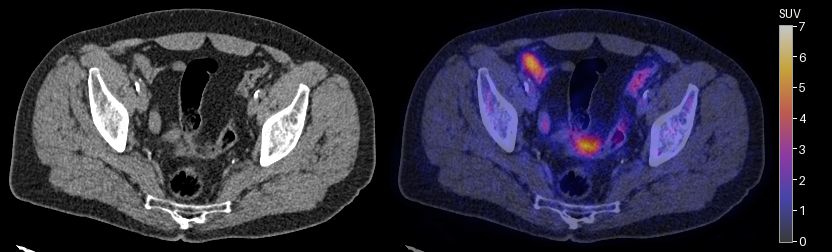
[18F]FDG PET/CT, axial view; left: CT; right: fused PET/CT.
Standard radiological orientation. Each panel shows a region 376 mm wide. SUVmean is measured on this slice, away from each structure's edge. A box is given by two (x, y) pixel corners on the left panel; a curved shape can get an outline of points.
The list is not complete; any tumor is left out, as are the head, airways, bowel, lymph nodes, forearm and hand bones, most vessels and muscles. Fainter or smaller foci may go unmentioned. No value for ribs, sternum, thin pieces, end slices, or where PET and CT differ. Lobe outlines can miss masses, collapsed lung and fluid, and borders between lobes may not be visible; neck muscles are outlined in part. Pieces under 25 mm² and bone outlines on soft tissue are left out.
Pelvis.
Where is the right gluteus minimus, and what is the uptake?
Outline (70, 66) (81, 72) (84, 107) (101, 141) (85, 133) (73, 113) (67, 88); mean SUV 0.6.
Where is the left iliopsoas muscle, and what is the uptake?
At (258, 65)-(317, 119); mean SUV 0.7.
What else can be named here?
Left gluteus medius: (284, 89)-(355, 173); mean SUV 0.6
Left external iliac artery: (255, 88)-(265, 98)
Right gluteus maximus: (39, 145)-(143, 216); mean SUV 0.5
Left gluteus minimus: outline (318, 88) (328, 92) (323, 105) (322, 130) (308, 151) (298, 158) (289, 159) (309, 125) (313, 94); mean SUV 0.6
Sacrum: (146, 196)-(229, 228); mean SUV 0.9
Left iliac bone: (259, 85)-(309, 165); mean SUV 1.4
Right gluteus medius: (35, 71)-(81, 150); mean SUV 0.6
Right external iliac vein: (136, 91)-(148, 111)
Left gluteus maximus: (232, 169)-(345, 222); mean SUV 0.5
Right iliopsoas muscle: (85, 49)-(134, 107); mean SUV 0.9
Right iliac bone: (89, 68)-(128, 151); mean SUV 1.4
Left external iliac vein: (247, 97)-(258, 115)
Right external iliac artery: (135, 77)-(145, 91)
Further areas of uptake in the abdomen or pelvis: (189, 139)-(207, 151) and (136, 56)-(151, 72); brightest of these: SUV up to 5.9 here.